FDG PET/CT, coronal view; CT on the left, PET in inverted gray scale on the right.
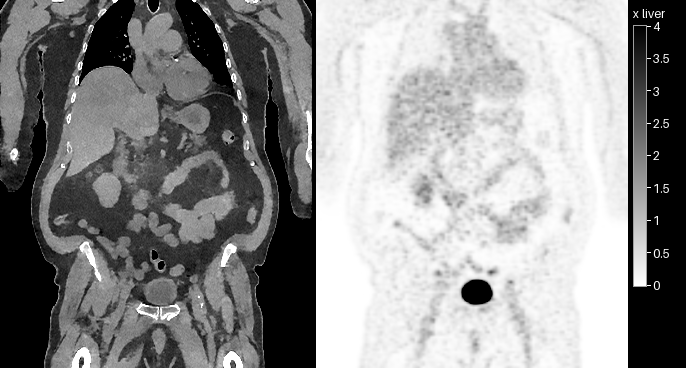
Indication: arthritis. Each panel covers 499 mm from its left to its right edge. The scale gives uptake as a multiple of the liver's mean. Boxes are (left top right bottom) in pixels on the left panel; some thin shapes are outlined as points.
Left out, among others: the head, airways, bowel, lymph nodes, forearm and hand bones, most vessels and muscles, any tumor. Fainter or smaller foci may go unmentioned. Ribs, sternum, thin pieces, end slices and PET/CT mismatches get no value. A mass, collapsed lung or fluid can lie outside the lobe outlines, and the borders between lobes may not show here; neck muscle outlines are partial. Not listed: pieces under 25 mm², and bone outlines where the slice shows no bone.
The plane lies in the middle of the trunk.
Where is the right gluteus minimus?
At (82 259 89 279).
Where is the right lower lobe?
Outline 99,61 106,61 107,63 113,64 95,65 79,79 82,66 98,63 and (121 66 130 72).
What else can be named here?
Myocardium: outline 180,56 192,56 203,65 209,75 208,85 198,97 182,100 175,99 167,92 167,84 177,94 189,94 198,89 202,83 200,71 192,63 178,62; mean uptake 0.9 times the liver's
Left scapula: (246 0 257 2)
Pancreas: (186 133 205 150); mean uptake 0.5 times the liver's
Aorta: (144 14 171 54); mean uptake 1.0 times the liver's
Right kidney: (93 171 120 207); mean uptake 1.3 times the liver's
Right humerus: (11 148 15 158)
Right ribs: (112 0 116 3) and (98 9 105 15) and (88 25 93 33) and (82 44 86 52) and (77 61 81 70) and (75 75 78 84) and (71 94 75 102) and (66 113 69 122) and (66 143 71 152) and (61 164 64 167)
Inferior vena cava: (144 90 156 104); mean uptake 1.0 times the liver's
Left femur: (222 350 242 367); mean uptake 0.1 times the liver's
Left gluteus minimus: (228 258 231 262)
Left pubic bone: (160 304 179 319); mean uptake 0.7 times the liver's
Left ventricle: (168 63 201 93); mean uptake 1.0 times the liver's
Right middle lobe: (82 45 132 68); mean uptake 0.3 times the liver's
Left gluteus medius: (236 270 243 279)
Stomach: (169 103 209 132); mean uptake 0.6 times the liver's
Right external iliac or femoral vein: (118 283 130 311); mean uptake 0.7 times the liver's
Urinary bladder: (144 278 176 304); peak above 4 times the liver's mean, the top of the scale
Left external iliac or femoral artery: (194 284 205 311)
Portal and splenic vein: (116 125 140 139) and (177 139 184 148)
Liver: (66 65 158 175) and (115 143 121 153) and (118 134 125 142); mean uptake on this slice 1.0 times the whole liver's mean
Right external iliac or femoral artery: (119 278 126 287)
Right iliopsoas: (91 257 118 317); mean uptake 0.3 times the liver's
Pulmonary artery: (155 30 179 50); mean uptake 0.9 times the liver's
Left iliopsoas: (204 248 223 309); mean uptake 0.2 times the liver's
Right femur: (72 345 90 367); mean uptake 0.1 times the liver's
Left ribs: (202 8 210 14) and (214 25 219 33) and (223 43 227 52) and (226 59 229 67) and (232 74 235 82) and (237 90 240 99) and (243 113 246 122) and (244 141 248 149)
Right ilium: outline 84,240 86,240 89,245 95,267 100,277 99,279 95,276 93,265 79,248 80,243; mean uptake 0.4 times the liver's
Left atrium: (163 63 175 83) and (153 61 158 68)
Right atrium: (132 60 159 90); mean uptake 1.0 times the liver's
Right pubic bone: (135 302 158 319); mean uptake 0.6 times the liver's
Left external iliac or femoral vein: (190 289 201 314); mean uptake 1.0 times the liver's
Right upper lobe: (87 0 134 45); mean uptake 0.2 times the liver's
Left upper lobe: (175 0 232 84); mean uptake 0.2 times the liver's
Left ilium: (221 242 235 266); mean uptake 0.6 times the liver's
Left humerus: (306 114 311 162)
There is also increased uptake at (172 270 177 273) (peak uptake 2.7 times the liver's mean).